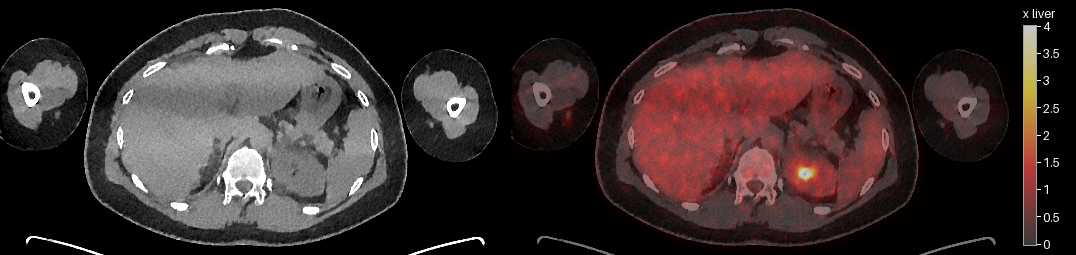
18F-FDG PET/CT, axial slice; left: CT; right: fused PET/CT.
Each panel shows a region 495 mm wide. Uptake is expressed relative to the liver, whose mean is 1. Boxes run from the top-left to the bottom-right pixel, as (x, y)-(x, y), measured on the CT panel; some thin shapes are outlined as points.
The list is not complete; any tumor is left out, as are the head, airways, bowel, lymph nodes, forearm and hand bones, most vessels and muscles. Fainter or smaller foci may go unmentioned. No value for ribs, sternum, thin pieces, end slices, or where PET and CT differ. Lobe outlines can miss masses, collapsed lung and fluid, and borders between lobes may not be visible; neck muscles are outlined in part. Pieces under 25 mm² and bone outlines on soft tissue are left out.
Abdominal level.
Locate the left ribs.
At (332, 64)-(350, 77) and (358, 90)-(368, 105) and (371, 129)-(377, 151) and (349, 178)-(362, 195) and (265, 178)-(270, 188) and (303, 207)-(317, 214).
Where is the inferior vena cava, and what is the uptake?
At (216, 123)-(238, 139); mean uptake 0.7 times the liver's.
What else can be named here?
Right deep back muscles: (184, 195)-(239, 225); mean uptake 0.2 times the liver's
Liver: (124, 51)-(323, 199); here 1.0 times the whole liver's mean
Left deep back muscles: (249, 198)-(305, 229); mean uptake 0.2 times the liver's
Right kidney: (204, 158)-(214, 168)
Left kidney: (273, 148)-(326, 196); mean uptake 1.3 times the liver's
Right humerus: (21, 82)-(39, 105); mean uptake 0.2 times the liver's
Spleen: (327, 111)-(370, 199); mean uptake 0.8 times the liver's
Right adrenal gland: (213, 140)-(228, 151)
Pancreas: outline (282, 121) (289, 121) (307, 132) (323, 132) (325, 138) (334, 140) (334, 150) (331, 154) (325, 154) (303, 137) (288, 136)
Vertebra: (222, 148)-(266, 203); mean uptake 0.8 times the liver's
Aorta: (249, 126)-(272, 147); mean uptake 0.6 times the liver's
Right ribs: (143, 63)-(165, 75) and (123, 90)-(133, 103) and (117, 127)-(122, 148) and (132, 175)-(146, 192) and (217, 176)-(221, 183) and (171, 203)-(187, 209)
Portal and splenic vein: (222, 98)-(231, 107) and (324, 131)-(328, 137)
Stomach: (299, 74)-(341, 131); mean uptake 0.6 times the liver's
Left humerus: (447, 97)-(466, 116); mean uptake 0.2 times the liver's
On PET there is increased uptake at (286, 166)-(304, 180), in or next to the left kidney (peak above 4 times the liver's mean, the top of the scale).